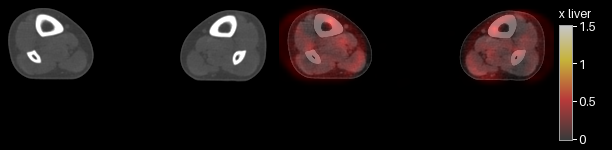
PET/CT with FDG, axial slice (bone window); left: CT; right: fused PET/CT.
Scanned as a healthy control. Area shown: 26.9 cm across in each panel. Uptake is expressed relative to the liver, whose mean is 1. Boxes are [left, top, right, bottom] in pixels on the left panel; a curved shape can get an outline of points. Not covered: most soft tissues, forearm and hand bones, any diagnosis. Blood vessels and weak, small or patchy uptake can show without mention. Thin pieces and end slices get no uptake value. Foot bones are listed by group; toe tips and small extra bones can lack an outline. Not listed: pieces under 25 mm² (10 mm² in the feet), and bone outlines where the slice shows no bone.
Lower legs.
Outlined structures:
Left fibula: [232, 49, 246, 65]
Right fibula: [27, 50, 41, 63]
Left tibia: [209, 14, 237, 38]; mean uptake 0.2 times the liver's
Right tibia: [35, 13, 63, 37]; mean uptake 0.2 times the liver's